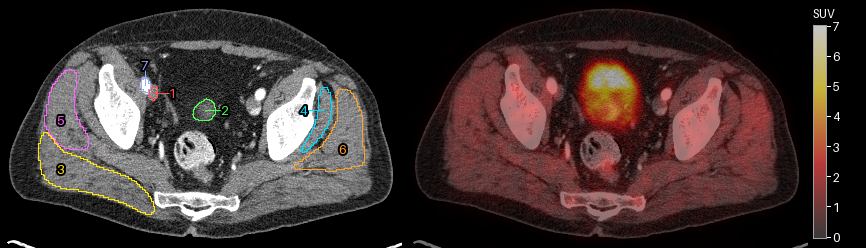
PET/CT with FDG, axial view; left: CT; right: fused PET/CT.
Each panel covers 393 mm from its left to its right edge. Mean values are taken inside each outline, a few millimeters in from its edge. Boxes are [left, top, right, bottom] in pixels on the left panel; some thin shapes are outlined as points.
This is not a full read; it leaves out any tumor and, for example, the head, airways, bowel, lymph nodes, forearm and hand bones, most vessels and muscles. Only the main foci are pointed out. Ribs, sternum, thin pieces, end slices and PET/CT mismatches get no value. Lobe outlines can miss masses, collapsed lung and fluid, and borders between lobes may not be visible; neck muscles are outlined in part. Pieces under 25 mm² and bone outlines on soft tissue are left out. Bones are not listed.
Pelvis.
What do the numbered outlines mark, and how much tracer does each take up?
1: right external iliac vein
2: urinary bladder, peak SUV 4.1 in this picture
3: right gluteus maximus, SUVmean 0.9
4: left gluteus minimus, SUVmean 1.2
5: right gluteus medius, SUVmean 1.2
6: left gluteus medius, SUVmean 1.4
7: right external iliac artery
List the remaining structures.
Left external iliac artery: [255, 89, 265, 100]
Left external iliac vein: [246, 96, 260, 114]
Left gluteus maximus: [240, 166, 367, 219]; SUVmean 0.9
Right gluteus minimus: [77, 66, 107, 137]; SUVmean 1.2
Left iliopsoas: [265, 64, 316, 111]; SUVmean 1.0
Right iliopsoas: [103, 50, 140, 103]; SUVmean 1.1
There is also increased uptake at [181, 64, 227, 107] (peak above SUV 7, the top of the scale).